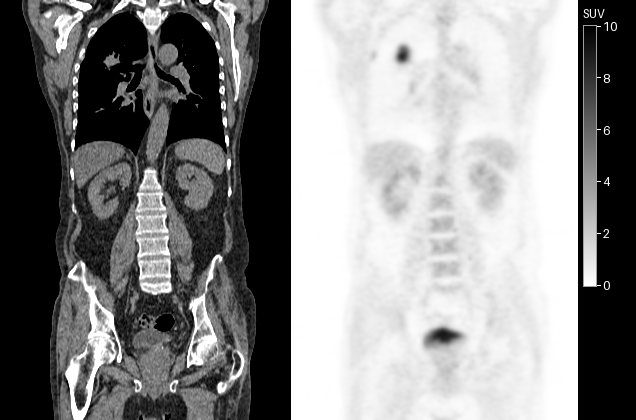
[18F]FDG PET/CT, coronal reformat; left: CT; right: PET, darker meaning more uptake.
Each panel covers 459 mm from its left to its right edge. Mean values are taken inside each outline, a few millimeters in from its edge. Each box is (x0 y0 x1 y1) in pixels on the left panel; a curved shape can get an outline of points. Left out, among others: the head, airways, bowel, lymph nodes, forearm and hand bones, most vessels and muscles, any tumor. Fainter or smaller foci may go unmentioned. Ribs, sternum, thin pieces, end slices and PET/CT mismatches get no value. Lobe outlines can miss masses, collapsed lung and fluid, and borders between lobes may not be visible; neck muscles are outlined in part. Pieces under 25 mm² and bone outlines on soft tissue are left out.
The plane lies in the back part of the trunk.
Anatomy and uptake:
- Right adrenal gland: (126 154 130 160)
- Urinary bladder: (132 330 154 348) and (159 336 169 340); peak SUV 9.1 in this picture
- Left kidney: (176 163 212 209); SUVmean 2.3, above the liver
- Right kidney: (87 161 130 218); SUVmean 2.4, above the liver
- Liver: (75 141 123 186); SUVmean 1.8
- Left lower lobe: (166 79 224 149); SUVmean 0.4, well below the liver
- Right lower lobe: (75 86 147 153); SUVmean 0.4, well below the liver
- Right middle lobe: (102 84 115 87)
- Left upper lobe: (161 13 217 81); SUVmean 0.4, well below the liver
- Right upper lobe: (79 13 146 91); SUVmean 0.4, well below the liver
- Spleen: (174 139 224 173); SUVmean 1.8, similar to the liver
- Aorta: (146 103 168 160) and (158 45 177 66); SUVmean 1.4, below the liver
- Pulmonary artery: (171 66 189 85); SUVmean 1.9, similar to the liver
- Left gluteus medius: (211 264 243 348); SUVmean 0.8
- Right gluteus medius: (57 281 78 357); SUVmean 1.0
- Left gluteus minimus: outline 207,302 212,302 215,318 226,337 224,344 215,335 213,322 208,316; SUVmean 0.9
- Right gluteus minimus: (72 296 90 350); SUVmean 0.8
- Left psoas: (165 195 189 278); SUVmean 1.1
- Left iliacus: (196 277 202 291)
- Right psoas: (110 202 135 288); SUVmean 1.1
- Right iliopsoas: (96 279 114 308); SUVmean 0.8
- Left ilium and acetabulum: outline 214,255 220,255 221,260 217,262 212,278 206,285 204,306 215,337 215,344 202,346 198,349 203,358 202,363 187,366 187,352 195,329 191,304 192,300 204,290 205,277; SUVmean 1.0
- Left inferior pubic (ischiopubic) ramus: (169 379 177 393)
- Right ilium and acetabulum: outline 79,261 84,262 86,275 92,279 100,303 111,311 112,323 121,352 120,361 117,361 117,354 114,353 106,340 103,338 89,338 88,336 91,331 90,300 82,283 68,276 70,270; SUVmean 1.0
- Right inferior pubic (ischiopubic) ramus: (134 379 140 391)
- Sacrum: (140 281 171 293); SUVmean 1.6
- Left clavicle: (200 0 210 3)
- Right clavicle: (60 0 90 10); SUVmean 0.9
- Left femur: outline 235,351 239,351 242,354 242,370 237,378 229,381 224,391 219,393 219,382 227,382 229,380 and (196 339 217 361); SUVmean 0.4
- Right femur: (65 336 114 419); SUVmean 0.5
- Right humerus: (45 11 50 18)
- Left scapula: outline 214,0 220,0 221,2 230,0 235,7 233,11 232,36 237,51 239,69 238,91 235,100 230,28 222,13 213,5; SUVmean 0.9
- Right scapula: (55 9 81 51) and (44 0 57 3); SUVmean 0.9
- Vertebrae (parts of 8 levels): (128 0 144 5) and (159 0 179 5) and (145 9 159 12) and (143 13 160 27) and (149 28 154 33) and (140 169 160 188) and (136 193 165 211) and (136 214 167 233) and (136 236 168 256) and (138 259 170 278); SUVmean 2.3
- Right ribs: (114 0 127 10) and (137 11 142 18) and (88 28 96 36) and (79 49 84 57) and (75 64 78 72) and (73 77 76 85) and (73 90 76 98) and (74 103 76 111) and (73 118 76 128) and (71 139 74 149) and (70 169 73 179) and (72 202 76 211)
- Left ribs: (162 11 166 20) and (202 22 209 31) and (215 41 218 50) and (219 58 222 65) and (219 73 223 80) and (219 86 223 95) and (221 101 224 110) and (223 118 226 126) and (225 135 228 143) and (227 157 229 168) and (227 187 231 196)
On PET there is increased uptake at (134 328 170 344), in or next to the urinary bladder (peak SUV 9.1 in this picture).
Focal uptake in the right lung field, in or next to the right upper lobe, at (104 45 118 63): peak SUV 8.4 in this picture.